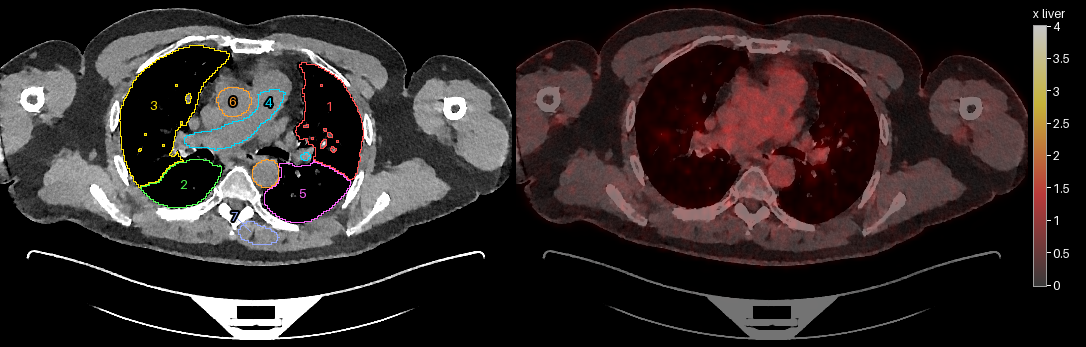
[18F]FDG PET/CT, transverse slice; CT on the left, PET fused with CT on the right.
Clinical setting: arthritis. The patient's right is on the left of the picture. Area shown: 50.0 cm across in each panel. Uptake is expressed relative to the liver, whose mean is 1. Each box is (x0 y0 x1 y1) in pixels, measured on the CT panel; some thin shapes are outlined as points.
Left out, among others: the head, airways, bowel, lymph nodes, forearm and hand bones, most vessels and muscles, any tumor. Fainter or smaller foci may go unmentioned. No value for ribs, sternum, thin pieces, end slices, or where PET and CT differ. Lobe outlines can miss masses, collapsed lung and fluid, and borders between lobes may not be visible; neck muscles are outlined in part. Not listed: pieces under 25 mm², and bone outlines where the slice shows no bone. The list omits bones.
The slice passes through the chest.
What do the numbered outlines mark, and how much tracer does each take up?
1: left upper lobe, mean uptake 0.3 times the liver's
2: right lower lobe, mean uptake 0.3 times the liver's
3: right upper lobe, mean uptake 0.3 times the liver's
4: pulmonary artery, mean uptake 0.9 times the liver's
5: left lower lobe, mean uptake 0.3 times the liver's
6: aorta, mean uptake 0.9 times the liver's
7: left deep back muscles, mean uptake 0.3 times the liver's
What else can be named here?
Right atrium: (214 80 223 93)
Right ventricular outflow tract at its junction with the pulmonary artery: (248 63 288 93); mean uptake 0.8 times the liver's
Right deep back muscles: (191 217 228 239); mean uptake 0.3 times the liver's